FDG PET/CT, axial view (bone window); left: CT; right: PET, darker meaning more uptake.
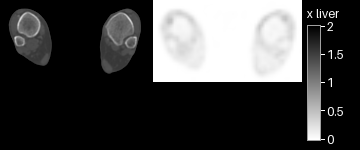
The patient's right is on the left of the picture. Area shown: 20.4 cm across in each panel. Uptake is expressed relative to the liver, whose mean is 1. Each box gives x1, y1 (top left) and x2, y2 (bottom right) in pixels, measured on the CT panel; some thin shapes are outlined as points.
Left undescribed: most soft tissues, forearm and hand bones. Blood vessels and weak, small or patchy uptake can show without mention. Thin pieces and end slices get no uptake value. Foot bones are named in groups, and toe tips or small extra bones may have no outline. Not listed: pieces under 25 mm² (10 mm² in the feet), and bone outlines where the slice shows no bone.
Lower legs.
Left fibula x1=124 y1=35 x2=136 y2=48: about 0.1 x liver. Right fibula: x1=14 y1=35 x2=24 y2=46. Left tibia x1=105 y1=12 x2=134 y2=45: about 0.1 x liver. The right tibia is at x1=17 y1=12 x2=40 y2=37, about 0.1 x liver.